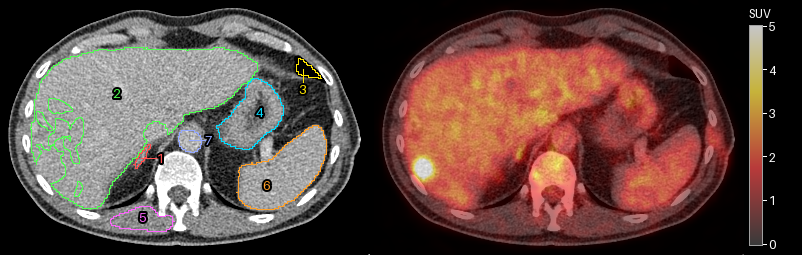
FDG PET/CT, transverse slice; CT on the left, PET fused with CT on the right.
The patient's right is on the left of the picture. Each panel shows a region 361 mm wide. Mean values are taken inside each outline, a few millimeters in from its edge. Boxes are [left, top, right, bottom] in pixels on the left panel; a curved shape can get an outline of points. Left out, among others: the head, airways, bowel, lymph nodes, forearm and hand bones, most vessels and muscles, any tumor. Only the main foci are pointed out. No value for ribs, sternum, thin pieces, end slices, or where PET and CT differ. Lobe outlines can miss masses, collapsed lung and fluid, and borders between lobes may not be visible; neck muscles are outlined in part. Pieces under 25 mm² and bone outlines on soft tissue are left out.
Level of the lung bases and upper abdomen.
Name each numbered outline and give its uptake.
1: right adrenal gland
2: liver, SUVmean 2.2
3: left upper lobe
4: stomach, SUVmean 1.6
5: right deep back muscles, SUVmean 0.7
6: spleen, SUVmean 1.8
7: aorta, SUVmean 1.8
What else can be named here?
Right lower lobe: [124, 198, 135, 205]
Inferior vena cava: [144, 122, 166, 141]; SUVmean 2.2
Portal and splenic vein: [261, 142, 271, 158]
Left deep back muscles: [187, 207, 244, 234]; SUVmean 0.8
Vertebrae (parts of two levels): [155, 152, 201, 215] and [170, 204, 187, 229]; SUVmean 2.6
Right ribs: [36, 62, 49, 77] and [25, 101, 32, 115] and [22, 136, 29, 152] and [38, 176, 52, 194] and [148, 186, 153, 192] and [78, 210, 100, 218]
Left ribs: [319, 69, 332, 84] and [335, 110, 341, 124] and [332, 147, 338, 163] and [298, 190, 314, 205] and [249, 215, 272, 222]
There is increased uptake at [40, 158, 58, 179] (peak above SUV 5, the top of the scale).